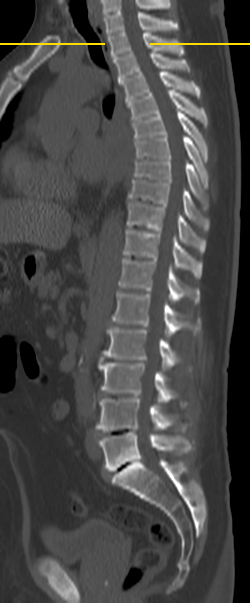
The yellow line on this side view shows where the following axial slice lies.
The slice is at T2.
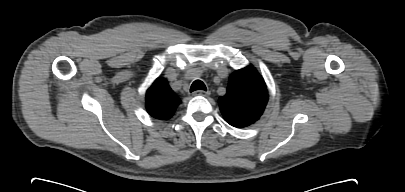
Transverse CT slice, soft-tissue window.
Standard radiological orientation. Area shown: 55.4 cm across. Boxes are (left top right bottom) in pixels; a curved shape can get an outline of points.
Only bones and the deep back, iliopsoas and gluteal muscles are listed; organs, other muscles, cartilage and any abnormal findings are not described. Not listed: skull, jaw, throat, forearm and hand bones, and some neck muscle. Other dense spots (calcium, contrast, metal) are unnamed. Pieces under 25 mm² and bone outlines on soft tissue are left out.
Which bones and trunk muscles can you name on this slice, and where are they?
The T2 vertebra is at outline 197,96 206,99 211,110 205,112 199,109 193,111 190,116 197,122 212,119 200,134 199,146 191,125 181,119 187,114 189,101. Part of T3: (213 124 225 135) and (176 125 181 129). Sternum at (176 44 218 62). The right clavicle is at (175 54 186 68). The left humerus is at (325 55 344 73). The right humerus is at (52 56 76 79). The left scapula is at outline 298,114 306,115 306,121 296,123 290,138 280,145 275,152 268,153 261,160 260,157 264,153 272,150 290,135 293,120. Right scapula at outline 84,93 99,103 102,123 106,130 138,156 137,158 126,157 123,147 108,135 98,117 83,106. The left deep back muscles are at (203 129 224 150). Right deep back muscles: (169 127 193 149). Right ribs at outline 155,56 164,56 162,70 141,94 139,89 154,66 and (135 110 152 124). The left ribs are at (227 47 248 69) and (260 62 275 95) and outline 214,113 236,129 255,130 256,132 246,138 236,137 226,131.